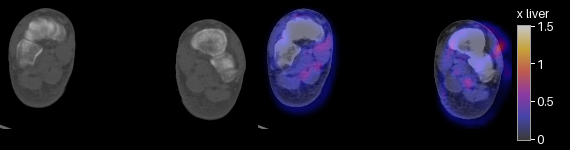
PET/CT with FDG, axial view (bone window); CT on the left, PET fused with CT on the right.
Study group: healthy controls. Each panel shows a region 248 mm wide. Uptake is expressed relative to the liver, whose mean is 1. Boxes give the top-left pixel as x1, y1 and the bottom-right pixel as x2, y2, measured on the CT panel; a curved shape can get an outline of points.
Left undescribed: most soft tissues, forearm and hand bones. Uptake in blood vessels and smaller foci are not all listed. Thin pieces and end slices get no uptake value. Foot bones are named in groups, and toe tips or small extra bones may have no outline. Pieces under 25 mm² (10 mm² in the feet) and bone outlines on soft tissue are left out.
The slice passes through the ankles or feet.
Structures:
Left tarsal bones: x1=188 y1=28 x2=236 y2=82; mean uptake 0.2 times the liver's
Right tarsal bones: x1=17 y1=17 x2=65 y2=70; mean uptake 0.1 times the liver's